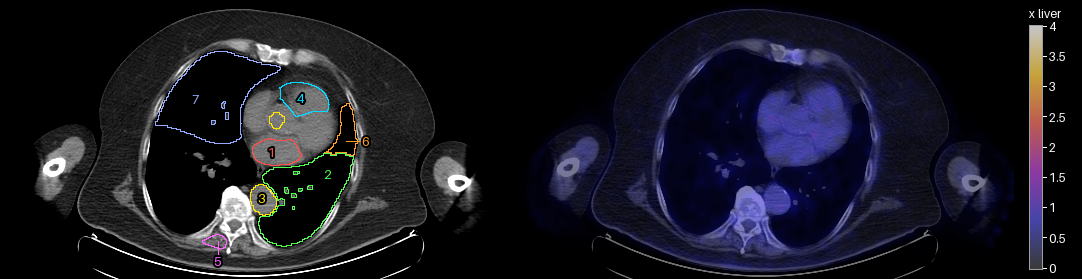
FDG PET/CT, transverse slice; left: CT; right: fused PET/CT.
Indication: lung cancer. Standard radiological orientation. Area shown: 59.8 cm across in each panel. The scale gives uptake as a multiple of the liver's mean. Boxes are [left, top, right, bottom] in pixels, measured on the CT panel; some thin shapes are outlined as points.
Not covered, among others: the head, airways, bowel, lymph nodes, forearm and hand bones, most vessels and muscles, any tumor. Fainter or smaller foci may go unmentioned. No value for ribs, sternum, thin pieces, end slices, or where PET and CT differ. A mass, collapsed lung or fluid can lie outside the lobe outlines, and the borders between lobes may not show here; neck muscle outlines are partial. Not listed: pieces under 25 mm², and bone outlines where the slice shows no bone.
Thoracic level.
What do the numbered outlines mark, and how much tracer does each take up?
1: left atrium, about 0.7 x liver
2: lower lobe of the left lung, about 0.2 x liver
3: aorta, about 0.8 x liver
4: right ventricle, about 0.7 x liver
5: right paraspinal muscles
6: upper lobe of the left lung, about 0.2 x liver
7: middle lobe of the right lung, about 0.2 x liver
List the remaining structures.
Lower lobe of the right lung: [146, 126, 256, 233]; about 0.2 x liver
Heart muscle: [294, 112, 336, 160]; about 0.6 x liver
Right atrium: [241, 91, 270, 136] and [271, 88, 279, 98]; about 0.8 x liver
Left ventricle: [285, 124, 324, 154]
Left paraspinal muscles: [234, 239, 264, 255]; about 0.4 x liver
Left humerus: [448, 175, 469, 191]; about 0.2 x liver
Right humerus: [43, 158, 65, 176]; about 0.3 x liver
Sternum: [260, 47, 288, 64]
Vertebrae (parts of two levels): [222, 190, 248, 220] and [220, 217, 229, 230] and [237, 218, 246, 232] and [223, 230, 238, 244]
Right ribs: [174, 61, 190, 79] and [154, 98, 162, 116] and [143, 138, 149, 158] and [143, 184, 155, 219] and [191, 213, 220, 237]
Left ribs: [347, 91, 356, 110] and [356, 126, 362, 142] and [350, 161, 357, 181] and [317, 203, 338, 236] and outline 251,218 253,219 256,232 272,248 263,247 254,242 248,225